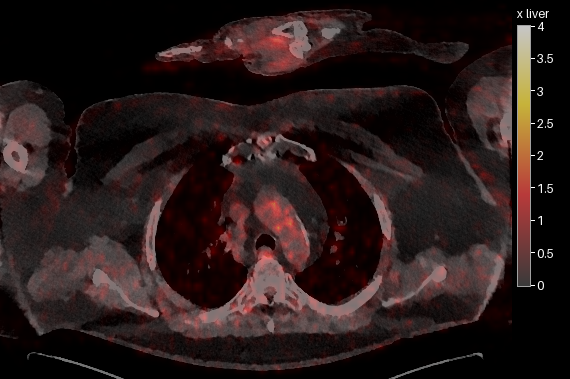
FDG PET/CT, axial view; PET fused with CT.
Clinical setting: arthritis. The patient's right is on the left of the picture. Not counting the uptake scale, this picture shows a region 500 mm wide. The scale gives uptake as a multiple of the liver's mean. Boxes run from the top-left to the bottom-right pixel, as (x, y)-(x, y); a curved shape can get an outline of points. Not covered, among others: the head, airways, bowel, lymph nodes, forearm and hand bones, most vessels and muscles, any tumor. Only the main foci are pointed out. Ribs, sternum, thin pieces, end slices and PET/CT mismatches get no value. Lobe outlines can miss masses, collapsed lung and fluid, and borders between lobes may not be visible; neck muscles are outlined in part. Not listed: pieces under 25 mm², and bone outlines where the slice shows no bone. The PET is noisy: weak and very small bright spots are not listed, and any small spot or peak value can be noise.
Thoracic level.
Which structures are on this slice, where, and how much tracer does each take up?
[{"structure": "lower lobe of the left lung", "location": "(296, 276)-(352, 301)"}, {"structure": "lower lobe of the right lung", "location": "(186, 270)-(246, 308)", "uptake": "about 0.2 x liver"}, {"structure": "upper lobe of the left lung", "location": "(298, 155)-(381, 292)", "uptake": "about 0.2 x liver"}, {"structure": "upper lobe of the right lung", "location": "(155, 158)-(244, 297)", "uptake": "about 0.2 x liver"}, {"structure": "aorta", "location": "(255, 189)-(309, 268)", "uptake": "about 0.8 x liver"}, {"structure": "left paraspinal muscles", "location": "(274, 305)-(310, 329)", "uptake": "about 0.3 x liver"}, {"structure": "right paraspinal muscles", "location": "(232, 307)-(265, 330)", "uptake": "about 0.3 x liver"}, {"structure": "left humerus", "location": "(500, 113)-(511, 129)"}, {"structure": "right humerus", "location": "(3, 140)-(26, 171)", "uptake": "about 0.4 x liver"}, {"structure": "left scapula", "location": "outline (439, 266) (446, 269) (447, 274) (444, 280) (430, 281) (417, 294) (395, 303) (385, 304) (388, 299) (401, 298) (417, 290)"}, {"structure": "right scapula", "location": "outline (96, 269) (102, 270) (115, 282) (133, 304) (154, 310) (157, 315) (133, 308) (111, 286) (95, 285) (92, 276)"}, {"structure": "vertebrae (parts of two levels)", "location": "(239, 261)-(301, 314) and (269, 324)-(272, 331)", "uptake": "about 0.5 x liver"}, {"structure": "right ribs", "location": "(146, 197)-(162, 269) and outline (248, 279) (251, 287) (237, 309) (210, 321) (204, 321) (200, 317) (203, 313) (225, 305)"}, {"structure": "left ribs", "location": "(308, 151)-(314, 160) and (374, 193)-(390, 238) and outline (378, 276) (380, 281) (371, 297) (356, 309) (339, 315) (303, 304) (287, 284) (289, 277) (320, 304) (340, 307) (356, 298)"}]